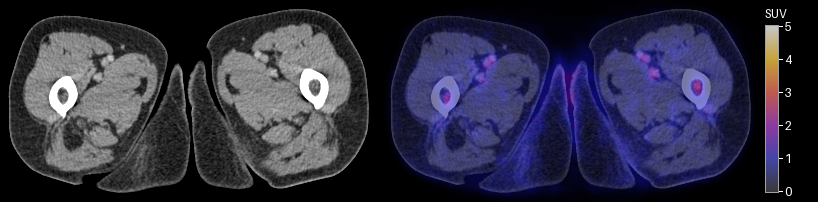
[18F]FDG PET/CT, axial slice; CT on the left, PET fused with CT on the right.
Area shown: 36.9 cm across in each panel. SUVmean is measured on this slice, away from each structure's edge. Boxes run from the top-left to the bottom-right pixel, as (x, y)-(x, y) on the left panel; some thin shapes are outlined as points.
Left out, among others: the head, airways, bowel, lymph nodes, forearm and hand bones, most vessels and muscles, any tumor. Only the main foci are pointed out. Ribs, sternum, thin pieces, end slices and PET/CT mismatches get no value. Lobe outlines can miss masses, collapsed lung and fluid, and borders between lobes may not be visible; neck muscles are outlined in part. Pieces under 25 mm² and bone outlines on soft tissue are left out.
Upper thighs.
Left gluteus maximus (276, 117)-(330, 168): SUVmean about 0.5. The right gluteus maximus is at (50, 141)-(107, 165), SUVmean about 0.5. Left femur (300, 68)-(328, 108): SUVmean about 1.1. The right femur is at (49, 76)-(77, 116), SUVmean about 1.0.